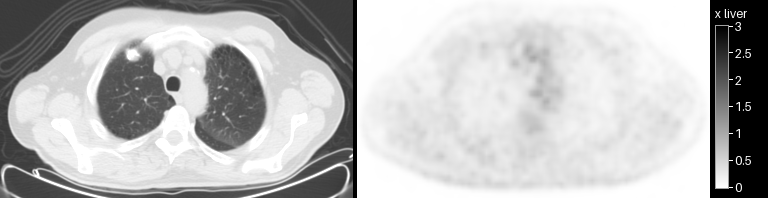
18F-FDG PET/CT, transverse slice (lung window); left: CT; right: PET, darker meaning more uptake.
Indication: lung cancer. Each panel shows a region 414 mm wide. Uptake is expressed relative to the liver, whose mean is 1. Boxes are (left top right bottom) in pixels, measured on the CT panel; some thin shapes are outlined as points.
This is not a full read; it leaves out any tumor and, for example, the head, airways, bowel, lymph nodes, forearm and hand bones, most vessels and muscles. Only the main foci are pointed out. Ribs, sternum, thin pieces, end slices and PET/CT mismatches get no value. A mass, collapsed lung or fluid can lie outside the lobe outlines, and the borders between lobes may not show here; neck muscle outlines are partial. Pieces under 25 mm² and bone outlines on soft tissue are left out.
The slice passes through the chest.
The lower lobe of the left lung is at (196 130 233 150). The upper lobe of the left lung is at (194 45 265 148), about 0.2 x liver. Upper lobe of the right lung, (97 49 174 139) and (129 41 141 48), about 0.2 x liver. Aorta: (185 78 204 109). Left paraspinal muscles (176 151 201 169): about 0.3 x liver. Right paraspinal muscles, (139 149 167 170), about 0.3 x liver. The left scapula is at outline 302,113 306,115 306,120 295,128 278,170 270,171 264,167 244,170 247,161 276,154 289,141 292,117, about 0.3 x liver. The right scapula is at outline 63,117 71,123 82,144 87,147 108,148 117,154 98,151 90,157 91,171 80,171 77,156 67,138 52,125 55,118, about 0.4 x liver. Sternum at (159 26 204 45). Vertebrae (parts of two levels): (171 107 185 114) and (156 112 197 161). Right ribs: outline 111,47 112,51 101,69 101,75 91,102 87,91 88,84 98,69 96,65 and (128 50 137 59) and (93 121 106 138) and (120 138 142 150). Left ribs at (235 44 263 81) and (190 125 196 138) and (249 129 265 149) and outline 200,142 208,148 229,158 229,162 224,163 214,159 204,151.